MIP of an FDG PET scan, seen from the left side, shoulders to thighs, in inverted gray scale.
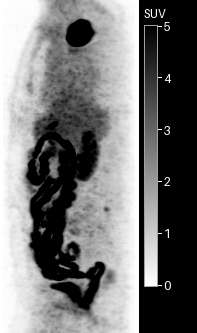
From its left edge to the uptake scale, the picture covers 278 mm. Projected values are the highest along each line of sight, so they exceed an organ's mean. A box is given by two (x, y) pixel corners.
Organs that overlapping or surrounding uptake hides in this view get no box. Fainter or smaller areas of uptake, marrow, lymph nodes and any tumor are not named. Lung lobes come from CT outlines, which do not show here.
| Structure | Location | Uptake |
|---|---|---|
| liver | (30, 86)-(107, 161) | projected value about SUV 3.5 |
| urinary bladder | (39, 263)-(94, 309) | peak over SUV 5, where the scale ends |
| kidney region | (61, 125)-(99, 185) | peak over SUV 5, where the scale ends |
Increased uptake at the level of the chest covers (64, 19)-(94, 47) (peak over SUV 5, where the scale ends).
Further areas of uptake project over the abdomen or pelvis at (28, 178)-(76, 268), (25, 146)-(56, 186) and (82, 262)-(104, 311); highest among them: peak over SUV 5, where the scale ends.